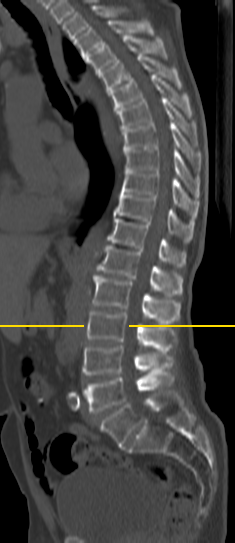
Sagittal CT along the spine; the yellow line, broken over the vertebra, marks the level of the next picture.
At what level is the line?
The line runs through the body of L3.
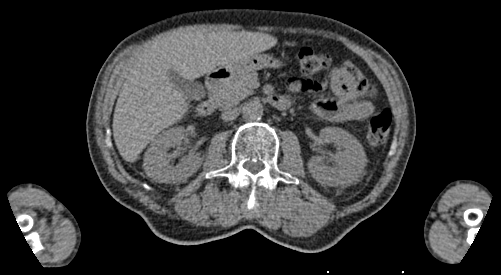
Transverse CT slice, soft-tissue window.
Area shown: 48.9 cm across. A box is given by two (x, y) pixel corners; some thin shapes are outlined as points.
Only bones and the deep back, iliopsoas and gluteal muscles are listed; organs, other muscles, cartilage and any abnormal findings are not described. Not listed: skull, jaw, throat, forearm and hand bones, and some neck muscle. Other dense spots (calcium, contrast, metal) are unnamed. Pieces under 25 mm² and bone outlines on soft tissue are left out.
| Structure | Location |
|---|---|
| part of L2 | (240, 176)-(247, 184) and (260, 178)-(265, 184) |
| L3 vertebra | (206, 122)-(297, 188) and (248, 190)-(253, 206) |
| left deep back muscles | (260, 185)-(325, 232) |
| right deep back muscles | (178, 181)-(245, 223) |
| left psoas | (282, 132)-(302, 174) |
| right psoas | (206, 133)-(227, 166) |